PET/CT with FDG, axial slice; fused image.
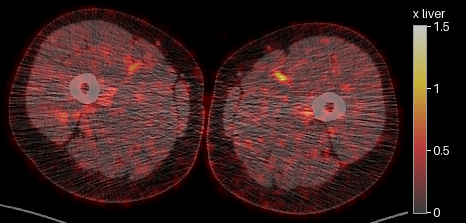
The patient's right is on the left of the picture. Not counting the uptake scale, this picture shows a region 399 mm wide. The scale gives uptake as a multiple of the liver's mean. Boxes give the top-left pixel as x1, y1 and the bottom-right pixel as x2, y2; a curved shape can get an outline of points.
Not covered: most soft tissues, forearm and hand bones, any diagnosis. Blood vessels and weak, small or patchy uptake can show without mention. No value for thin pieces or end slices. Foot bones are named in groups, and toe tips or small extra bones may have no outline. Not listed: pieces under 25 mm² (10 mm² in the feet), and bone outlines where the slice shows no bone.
The slice passes through the thighs.
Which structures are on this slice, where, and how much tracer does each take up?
On this slice:
- Left femur: x1=311 y1=91 x2=345 y2=121; about 0.2 x liver
- Right femur: x1=69 y1=73 x2=100 y2=103; about 0.2 x liver